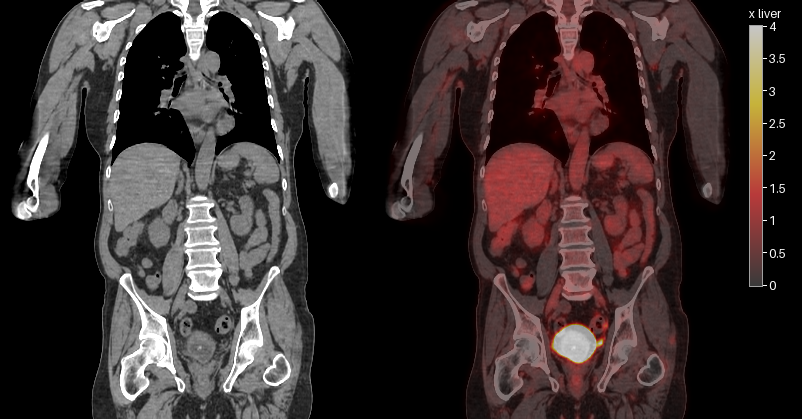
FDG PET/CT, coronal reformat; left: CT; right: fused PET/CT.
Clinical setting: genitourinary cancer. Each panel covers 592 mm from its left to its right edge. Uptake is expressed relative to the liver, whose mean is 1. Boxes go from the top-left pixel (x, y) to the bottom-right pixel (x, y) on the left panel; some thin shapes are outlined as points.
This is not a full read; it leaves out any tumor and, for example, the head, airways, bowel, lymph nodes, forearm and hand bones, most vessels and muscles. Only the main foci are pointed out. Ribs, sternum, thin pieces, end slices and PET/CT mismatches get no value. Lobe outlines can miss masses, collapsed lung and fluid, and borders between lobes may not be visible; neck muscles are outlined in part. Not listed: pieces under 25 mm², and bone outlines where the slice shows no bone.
The plane lies in the middle of the trunk.
Outlined structures:
Left adrenal gland: (223, 176) to (225, 179)
Right adrenal gland: (175, 173) to (183, 195)
Urinary bladder: (187, 333) to (214, 361); peak above 4 times the liver's mean, the top of the scale
Left kidney: (230, 196) to (252, 236); mean uptake 0.9 times the liver's
Right kidney: (149, 218) to (168, 248); mean uptake 0.9 times the liver's
Liver: (110, 145) to (180, 232); mean uptake on this slice 1.0 times the whole liver's mean
Left lower lobe: (215, 76) to (278, 160); mean uptake 0.2 times the liver's
Right lower lobe: (112, 85) to (193, 165); mean uptake 0.2 times the liver's
Right middle lobe: (121, 92) to (134, 96)
Left upper lobe: (206, 15) to (262, 83); mean uptake 0.2 times the liver's
Right upper lobe: (122, 15) to (185, 93); mean uptake 0.2 times the liver's
Pancreas: (243, 182) to (253, 189)
Spleen: (231, 144) to (278, 184) and (245, 173) to (249, 175); mean uptake 0.8 times the liver's
Stomach: (218, 152) to (238, 169); mean uptake 1.0 times the liver's
Myocardium: (218, 117) to (231, 131)
Left atrium: (178, 94) to (205, 113); mean uptake 0.8 times the liver's
Aorta: (195, 129) to (214, 191) and (204, 53) to (219, 74); mean uptake 0.9 times the liver's
Left iliac vein: (219, 289) to (230, 304)
Right iliac vein: (173, 283) to (186, 311); mean uptake 0.8 times the liver's
Pulmonary artery: (222, 78) to (230, 90)
Left gluteus maximus: (264, 390) to (289, 418); mean uptake 0.2 times the liver's
Left gluteus medius: (266, 275) to (294, 351); mean uptake 0.2 times the liver's
Right gluteus medius: (110, 289) to (129, 355); mean uptake 0.2 times the liver's
Left gluteus minimus: (258, 305) to (272, 349); mean uptake 0.3 times the liver's
Right gluteus minimus: (125, 299) to (141, 349); mean uptake 0.3 times the liver's
Left psoas: (216, 208) to (237, 280); mean uptake 0.2 times the liver's
Left iliopsoas: (238, 278) to (264, 304); mean uptake 0.2 times the liver's
Right iliopsoas: outline (179, 227) (182, 229) (184, 236) (184, 264) (180, 272) (178, 285) (170, 296) (168, 308) (164, 314) (160, 314) (146, 304) (138, 290) (150, 296) (166, 295) (163, 270) (170, 246) (176, 238); mean uptake 0.2 times the liver's
Left ilium, acetabulum and ischium: outline (272, 267) (277, 267) (279, 271) (266, 287) (257, 309) (257, 320) (259, 321) (262, 343) (259, 348) (254, 350) (252, 361) (245, 366) (241, 373) (237, 374) (230, 392) (225, 392) (223, 385) (226, 377) (232, 371) (238, 335) (241, 332) (242, 309) (244, 306) (251, 305) (261, 295) (268, 271); mean uptake 0.3 times the liver's
Right ilium, acetabulum and ischium: outline (126, 272) (130, 272) (131, 282) (140, 298) (165, 319) (170, 351) (172, 352) (172, 365) (175, 376) (184, 382) (183, 392) (179, 392) (173, 374) (166, 367) (158, 365) (163, 355) (161, 346) (154, 339) (144, 340) (139, 336) (142, 327) (142, 314) (137, 303) (120, 283) (121, 275); mean uptake 0.4 times the liver's
Sacrum: (191, 293) to (216, 299)
Left femur: (263, 353) to (290, 386) and (249, 344) to (258, 355); mean uptake 0.1 times the liver's
Right femur: (120, 337) to (165, 400); mean uptake 0.2 times the liver's
Left humerus: (329, 183) to (337, 197)
Right humerus: outline (46, 133) (48, 135) (46, 146) (37, 171) (38, 204) (36, 210) (31, 211) (26, 207) (25, 203) (26, 199) (32, 195) (27, 179) (32, 158) (39, 142); mean uptake 0.1 times the liver's
Left scapula: (260, 13) to (294, 40) and (291, 0) to (303, 2); mean uptake 0.3 times the liver's
Right scapula: outline (128, 12) (131, 13) (127, 16) (129, 18) (127, 20) (124, 18) (117, 22) (109, 32) (106, 40) (98, 41) (93, 36) (95, 22) (102, 23) (108, 19) (121, 18) and (83, 0) to (102, 9); mean uptake 0.3 times the liver's
Vertebrae (parts of 10 levels): (171, 0) to (187, 9) and (200, 0) to (218, 9) and (181, 10) to (207, 27) and (186, 28) to (203, 40) and (188, 42) to (202, 55) and (191, 56) to (197, 59) and (191, 195) to (206, 200) and (186, 204) to (215, 222) and (185, 226) to (217, 245) and (185, 248) to (219, 269) and (188, 270) to (219, 291); mean uptake 0.5 times the liver's
Right ribs: (174, 10) to (181, 15) and (136, 23) to (145, 33) and (181, 26) to (184, 31) and (126, 42) to (131, 49) and (120, 57) to (125, 65) and (118, 72) to (122, 80) and (116, 89) to (120, 100) and (115, 110) to (119, 121) and (110, 135) to (115, 148) and (107, 166) to (109, 176) and (109, 201) to (111, 210)
Left ribs: (207, 12) to (216, 15) and (241, 18) to (250, 25) and (205, 25) to (207, 30) and (254, 34) to (260, 40) and (261, 47) to (266, 56) and (262, 62) to (267, 69) and (265, 76) to (270, 87) and (267, 95) to (272, 106) and (271, 119) to (276, 131) and (277, 145) to (282, 159) and (283, 179) to (285, 188) and (283, 207) to (285, 214)
On PET there is increased uptake at (178, 324) to (228, 362), in or next to the urinary bladder (peak above 4 times the liver's mean, the top of the scale). The bladder's uptake reaches beyond its CT outline.